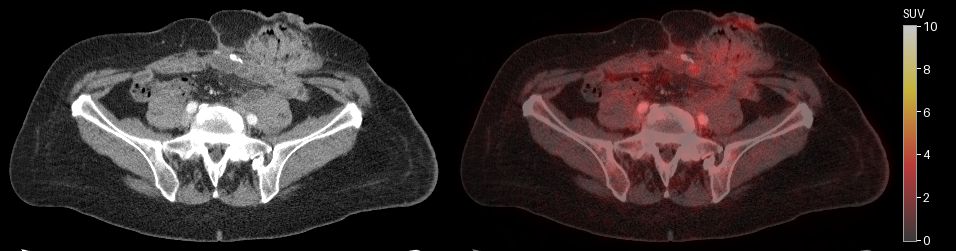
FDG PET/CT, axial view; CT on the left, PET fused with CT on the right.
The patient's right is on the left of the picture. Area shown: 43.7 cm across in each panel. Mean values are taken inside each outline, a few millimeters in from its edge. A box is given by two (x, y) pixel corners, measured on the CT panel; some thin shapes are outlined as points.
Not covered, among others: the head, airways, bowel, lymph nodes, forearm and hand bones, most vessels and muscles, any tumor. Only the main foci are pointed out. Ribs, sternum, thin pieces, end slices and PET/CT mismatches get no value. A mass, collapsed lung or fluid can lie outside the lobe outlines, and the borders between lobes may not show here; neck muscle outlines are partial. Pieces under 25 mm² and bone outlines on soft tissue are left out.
The slice passes through the pelvis.
Structures:
- Left iliac artery: (246, 114)-(256, 124)
- Right iliac artery: (186, 102)-(196, 113)
- Left iliac vein: (234, 103)-(245, 116)
- Right iliac vein: (182, 112)-(192, 124)
- Left deep back muscles: (222, 171)-(255, 205); SUVmean 0.9
- Right deep back muscles: (180, 168)-(210, 202); SUVmean 0.8
- Right gluteus maximus: (120, 177)-(155, 196)
- Left gluteus medius: (283, 128)-(355, 182); SUVmean 0.9
- Right gluteus medius: outline (80, 118) (138, 152) (152, 174) (143, 178) (91, 147) (77, 130); SUVmean 0.8
- Left iliopsoas: (253, 95)-(339, 141); SUVmean 1.3
- Right psoas: (148, 92)-(182, 127); SUVmean 1.4
- Right iliacus: outline (105, 109) (119, 118) (135, 118) (152, 128) (158, 136) (140, 136) (123, 130) (109, 119); SUVmean 0.9
- Left ilium: outline (348, 102) (355, 103) (361, 112) (358, 127) (350, 125) (300, 145) (282, 165) (278, 191) (267, 202) (262, 202) (257, 174) (260, 163) (265, 166) (271, 162) (274, 148) (279, 143) (298, 140) (332, 122); SUVmean 1.4
- Right ilium: outline (80, 94) (90, 95) (91, 101) (108, 121) (126, 134) (161, 143) (162, 159) (173, 169) (178, 180) (173, 201) (165, 198) (157, 187) (153, 169) (138, 148) (82, 114) (72, 113) (72, 102); SUVmean 1.3
- Sacrum: outline (193, 126) (206, 131) (242, 132) (272, 150) (262, 152) (262, 162) (256, 168) (253, 168) (253, 157) (245, 161) (229, 159) (214, 184) (201, 154) (182, 157) (176, 151) (162, 148) (163, 140) (181, 137); SUVmean 1.4
- Vertebra: (197, 106)-(242, 128)